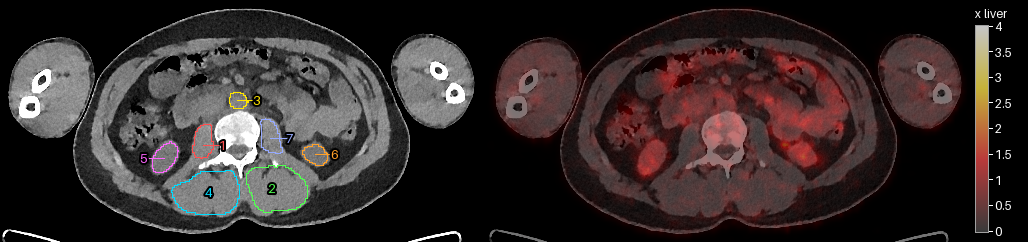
[18F]FDG PET/CT, axial slice; CT on the left, PET fused with CT on the right.
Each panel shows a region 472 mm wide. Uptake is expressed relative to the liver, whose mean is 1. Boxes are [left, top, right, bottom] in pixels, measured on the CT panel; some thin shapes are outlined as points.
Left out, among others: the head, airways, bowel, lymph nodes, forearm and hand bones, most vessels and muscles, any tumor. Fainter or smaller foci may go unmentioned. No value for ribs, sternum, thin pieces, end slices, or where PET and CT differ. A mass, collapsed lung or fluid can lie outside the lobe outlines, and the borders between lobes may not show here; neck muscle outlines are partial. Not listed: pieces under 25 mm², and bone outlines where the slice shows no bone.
The slice passes through the abdomen.
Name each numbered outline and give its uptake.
1: right psoas, mean uptake 0.2 times the liver's
2: left deep back muscles, mean uptake 0.3 times the liver's
3: aorta, mean uptake 0.8 times the liver's
4: right deep back muscles, mean uptake 0.2 times the liver's
5: right kidney, mean uptake 1.0 times the liver's
6: left kidney, mean uptake 1.4 times the liver's
7: left psoas, mean uptake 0.1 times the liver's
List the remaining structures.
Inferior vena cava: [199, 98, 223, 116]; mean uptake 0.7 times the liver's
Vertebra: [215, 112, 260, 182]; mean uptake 0.7 times the liver's